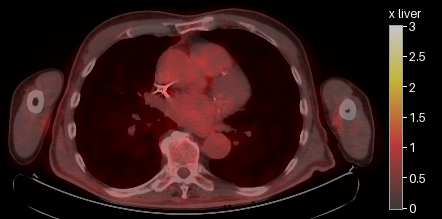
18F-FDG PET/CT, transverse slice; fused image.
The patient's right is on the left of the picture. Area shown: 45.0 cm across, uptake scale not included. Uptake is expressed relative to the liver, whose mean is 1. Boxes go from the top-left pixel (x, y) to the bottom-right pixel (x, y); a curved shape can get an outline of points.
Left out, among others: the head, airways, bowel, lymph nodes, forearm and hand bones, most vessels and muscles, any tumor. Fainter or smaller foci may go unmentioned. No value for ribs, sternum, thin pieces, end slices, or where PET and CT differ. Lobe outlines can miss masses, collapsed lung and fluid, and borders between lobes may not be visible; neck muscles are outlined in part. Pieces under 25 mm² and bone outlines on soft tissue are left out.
Thoracic level.
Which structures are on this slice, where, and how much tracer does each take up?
| Structure | Location | Uptake |
|---|---|---|
| left lower lobe | (209, 113) to (301, 186) | mean uptake 0.3 times the liver's |
| right lower lobe | (75, 108) to (175, 187) | mean uptake 0.3 times the liver's |
| right middle lobe | (75, 65) to (153, 118) | mean uptake 0.2 times the liver's |
| left upper lobe | (203, 30) to (298, 119) | mean uptake 0.2 times the liver's |
| right upper lobe | (90, 36) to (179, 73) | mean uptake 0.2 times the liver's |
| myocardium | (217, 73) to (250, 106) | - |
| left atrium | (167, 92) to (220, 126) | mean uptake 0.8 times the liver's |
| aorta | (162, 50) to (196, 84) and (203, 133) to (230, 159) | mean uptake 0.8 times the liver's |
| junction of the right ventricular outflow tract and the main pulmonary artery | (193, 45) to (229, 74) | - |
| left deep back muscles | (189, 186) to (221, 200) | - |
| right deep back muscles | (150, 186) to (179, 199) | - |
| left humerus | (340, 99) to (355, 119) | mean uptake 0.2 times the liver's |
| right humerus | (28, 90) to (43, 112) | mean uptake 0.2 times the liver's |
| sternum | (174, 19) to (207, 33) | - |
| vertebrae (parts of two levels) | (155, 136) to (212, 191) and (181, 185) to (187, 197) | mean uptake 0.7 times the liver's |
| right ribs | (112, 31) to (129, 41) and (83, 61) to (94, 76) and (71, 93) to (79, 107) and (69, 123) to (75, 139) and (76, 154) to (85, 172) and outline (164, 166) (167, 169) (166, 174) (160, 177) (148, 191) (126, 196) (116, 196) (106, 191) (111, 188) (127, 190) (141, 186) (154, 178) | - |
| left ribs | (253, 29) to (276, 45) and (292, 68) to (300, 84) and (300, 100) to (307, 114) and (299, 130) to (307, 144) and (285, 159) to (296, 173) and (199, 166) to (204, 172) and (236, 187) to (266, 195) | - |